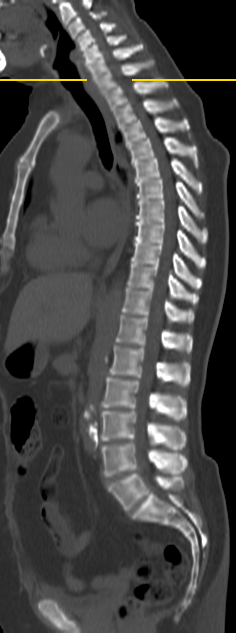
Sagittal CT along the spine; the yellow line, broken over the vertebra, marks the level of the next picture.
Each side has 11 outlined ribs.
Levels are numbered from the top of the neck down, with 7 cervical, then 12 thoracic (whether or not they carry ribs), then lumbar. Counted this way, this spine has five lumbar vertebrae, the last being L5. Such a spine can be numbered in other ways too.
The slice is at C7.
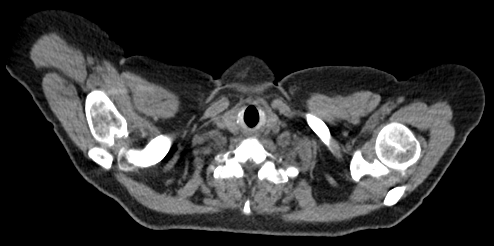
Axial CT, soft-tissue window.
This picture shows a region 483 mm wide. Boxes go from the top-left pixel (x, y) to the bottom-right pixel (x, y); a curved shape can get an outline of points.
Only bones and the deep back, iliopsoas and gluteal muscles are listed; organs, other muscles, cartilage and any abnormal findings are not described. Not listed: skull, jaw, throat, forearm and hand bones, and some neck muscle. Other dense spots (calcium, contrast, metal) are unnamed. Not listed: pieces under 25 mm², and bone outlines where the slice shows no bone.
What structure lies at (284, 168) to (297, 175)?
Left 1st rib.
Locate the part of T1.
At (261, 164) to (287, 183) and (214, 167) to (228, 178) and (245, 202) to (248, 210) and (235, 164) to (240, 170).
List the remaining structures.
Left deep back muscles: (254, 180) to (282, 210)
Left scapula: (351, 151) to (391, 180) and (384, 186) to (406, 205)
C7 vertebra: outline (246, 140) (256, 140) (273, 156) (268, 155) (260, 161) (235, 159) (234, 167) (242, 173) (235, 175) (225, 161) (218, 161) (215, 157) (228, 153) (227, 158) (234, 159) (234, 150) and (258, 170) to (270, 176)
Left humerus: (375, 123) to (420, 172)
Right humerus: (86, 90) to (126, 145)
Right clavicle: (119, 137) to (168, 168)
Right deep back muscles: (214, 179) to (242, 204)
Right scapula: (89, 141) to (122, 168)
Left clavicle: (306, 114) to (329, 142)